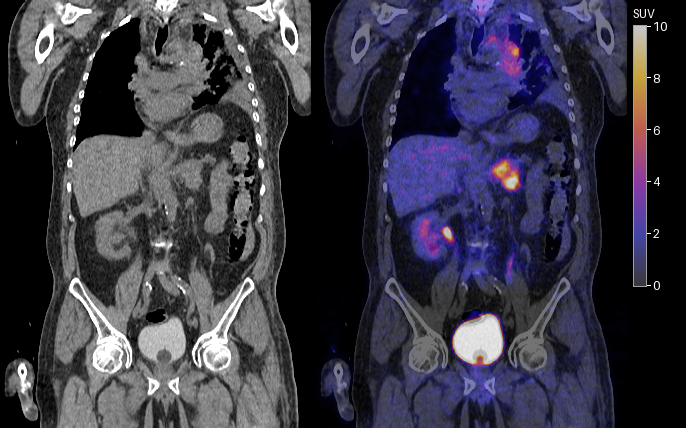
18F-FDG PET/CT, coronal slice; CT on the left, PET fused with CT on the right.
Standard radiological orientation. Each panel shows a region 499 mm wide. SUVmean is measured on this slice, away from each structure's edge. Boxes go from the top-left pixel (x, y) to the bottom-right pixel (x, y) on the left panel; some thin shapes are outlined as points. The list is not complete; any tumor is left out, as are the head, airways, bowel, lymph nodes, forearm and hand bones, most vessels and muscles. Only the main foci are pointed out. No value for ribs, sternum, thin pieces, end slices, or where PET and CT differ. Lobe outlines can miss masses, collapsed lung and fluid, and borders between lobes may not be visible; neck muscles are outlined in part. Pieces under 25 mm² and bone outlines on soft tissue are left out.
The plane lies in the middle of the trunk.
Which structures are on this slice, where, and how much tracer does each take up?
The right adrenal gland is at (140, 182) to (143, 190). Urinary bladder, (157, 353) to (170, 361), SUVmean 7.1. Right kidney (96, 210) to (130, 258): SUVmean 2.8. Liver (72, 135) to (140, 217) and (150, 145) to (163, 164): SUVmean 1.9. Left lower lobe at (193, 99) to (207, 106). Right lower lobe, (75, 81) to (142, 144), SUVmean 0.3. The right middle lobe is at outline (100, 79) (125, 79) (127, 81) (122, 91) (124, 94) (129, 94) (130, 106) (128, 110) (118, 106) (122, 96) (115, 84) (103, 82). The left upper lobe is at outline (237, 62) (238, 65) (243, 69) (243, 74) (245, 75) (245, 82) (239, 80) (242, 76) (241, 74) (238, 74) (237, 78) (231, 76) (235, 75) (236, 71) (238, 70) and (225, 51) to (242, 63) and (205, 41) to (217, 53) and (245, 84) to (248, 97) and (206, 34) to (216, 40) and (214, 43) to (217, 46) and (232, 45) to (234, 48). The right upper lobe is at (88, 19) to (137, 80), SUVmean 0.5. Pancreas at (202, 156) to (215, 164). Stomach (181, 113) to (222, 145): SUVmean 1.4. Left atrium (145, 90) to (185, 119): SUVmean 1.4. Aorta (154, 165) to (177, 222) and (168, 49) to (191, 63): SUVmean 1.3. The left iliac artery is at outline (171, 276) (178, 276) (189, 285) (194, 304) (193, 311) (188, 312) (190, 297) (187, 294) (183, 294) (180, 287) (172, 281), SUVmean 0.3. Right iliac artery at (141, 283) to (149, 312). Left iliac vein, (158, 274) to (178, 296) and (188, 319) to (196, 328), SUVmean 0.6. Right iliac vein (143, 265) to (154, 294) and (132, 302) to (140, 316): SUVmean 1.3. Inferior vena cava, (138, 130) to (154, 168), SUVmean 1.4. The pulmonary artery is at (138, 71) to (174, 87) and (178, 64) to (196, 82), SUVmean 1.6. Left gluteus medius, (249, 293) to (267, 339), SUVmean 0.7. Right gluteus medius (54, 295) to (74, 352): SUVmean 0.5. The left gluteus minimus is at (232, 300) to (252, 341), SUVmean 0.4. Right gluteus minimus, (74, 298) to (92, 348), SUVmean 0.3. The left iliopsoas is at (190, 270) to (240, 331) and (228, 357) to (240, 389), SUVmean 0.1. The right iliopsoas is at outline (138, 255) (140, 259) (139, 286) (135, 299) (126, 315) (125, 326) (119, 331) (112, 326) (107, 317) (94, 305) (88, 296) (88, 291) (104, 304) (108, 306) (114, 304) (118, 282) and (90, 375) to (101, 391), SUVmean 0.1. Left ilium and acetabulum, outline (245, 278) (251, 280) (252, 288) (242, 298) (237, 312) (226, 330) (225, 343) (212, 344) (205, 354) (200, 355) (200, 365) (198, 367) (192, 358) (194, 345) (202, 334) (217, 326) (222, 315) (238, 296), SUVmean 0.1. Left pubic bone: (168, 377) to (179, 393). The right ilium and acetabulum are at outline (73, 278) (78, 278) (86, 296) (103, 315) (108, 324) (125, 336) (131, 351) (131, 361) (128, 367) (126, 367) (126, 357) (117, 348) (99, 346) (96, 343) (98, 332) (89, 313) (81, 300) (69, 290) (69, 285), SUVmean 0.1. Right pubic bone: (147, 377) to (158, 393). Left femur, (203, 344) to (230, 371), SUVmean 0.1. The right femur is at (93, 344) to (121, 373), SUVmean 0.1. Left humerus (272, 0) to (297, 53): SUVmean 0.5. Right humerus, (35, 23) to (53, 63) and (55, 2) to (62, 14), SUVmean 0.6. Left scapula, (246, 0) to (274, 22), SUVmean 1.0. The right scapula is at (61, 2) to (89, 23), SUVmean 0.8. Vertebrae (parts of two levels) at (156, 0) to (177, 7) and (163, 8) to (171, 10). Right ribs: (119, 15) to (129, 25) and (101, 32) to (109, 38) and (90, 54) to (93, 59) and (83, 73) to (87, 80) and (79, 90) to (83, 97) and (74, 105) to (79, 112) and (74, 116) to (79, 125) and (70, 135) to (74, 145) and (68, 160) to (71, 166) and (66, 182) to (69, 190). Left ribs: (204, 13) to (215, 22) and (225, 30) to (231, 35) and (238, 45) to (243, 52) and (246, 66) to (249, 72) and (249, 83) to (253, 91) and (252, 99) to (256, 106) and (253, 113) to (258, 121) and (256, 133) to (260, 145) and (259, 160) to (262, 168) and (260, 186) to (263, 194).
Increased uptake in or close to the urinary bladder lies at (136, 313) to (187, 365); peak above SUV 10, the top of the scale. On PET there is increased uptake at (104, 220) to (111, 236), (116, 244) to (120, 254) and (125, 225) to (137, 241), in or next to the right kidney (highest among them: peak above SUV 10, the top of the scale).
Increased uptake in the chest, left of the midline, next to the aorta and the pulmonary artery covers (166, 32) to (205, 80) (peak SUV 8.3 in this picture). There is a focus of increased uptake in the lower neck, near the midline, next to the spine (peak SUV 3.8 in this picture), at (159, 8) to (167, 16). Focal uptake in the lower neck or upper chest, left of the midline, at (184, 15) to (194, 22): peak SUV 3.0 in this picture. There is a focus of increased uptake in the chest, left of the midline (peak SUV 2.8 in this picture), at (225, 60) to (229, 63). A focus of increased uptake lies in the lower neck or upper chest, left of the midline, at (190, 24) to (192, 27); peak SUV 2.7 in this picture. A focus of increased uptake lies in the chest, left of the midline, at (202, 86) to (204, 89); peak SUV 2.7 in this picture.
Further areas of uptake in the abdomen or pelvis: (175, 160) to (204, 190) and (136, 317) to (160, 346); highest among them: peak above SUV 10, the top of the scale.